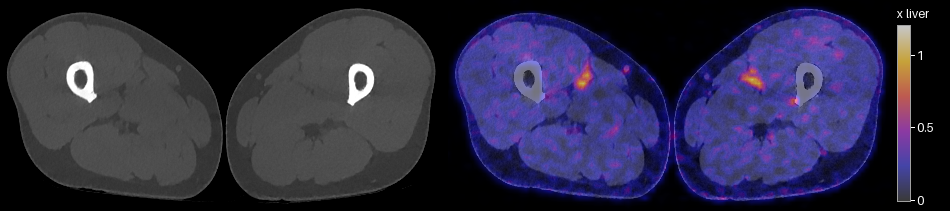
PET/CT with FDG, axial slice (bone window); CT on the left, PET fused with CT on the right.
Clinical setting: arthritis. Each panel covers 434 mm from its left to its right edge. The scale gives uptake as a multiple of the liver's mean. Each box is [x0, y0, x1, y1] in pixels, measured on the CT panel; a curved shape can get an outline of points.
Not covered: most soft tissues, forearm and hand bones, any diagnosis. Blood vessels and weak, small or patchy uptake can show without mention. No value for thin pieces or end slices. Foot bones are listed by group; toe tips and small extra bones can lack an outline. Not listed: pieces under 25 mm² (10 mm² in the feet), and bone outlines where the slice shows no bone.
Thigh level.
Structures:
Left femur: [348, 61, 374, 106]; mean uptake 0.1 times the liver's
Right femur: [65, 59, 96, 101]; mean uptake 0.1 times the liver's